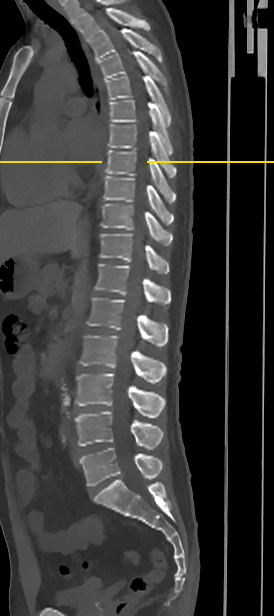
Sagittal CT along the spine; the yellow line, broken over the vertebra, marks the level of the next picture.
The slice is at T8.
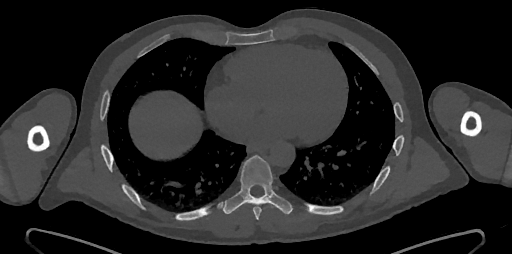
CT, axial slice, bone window.
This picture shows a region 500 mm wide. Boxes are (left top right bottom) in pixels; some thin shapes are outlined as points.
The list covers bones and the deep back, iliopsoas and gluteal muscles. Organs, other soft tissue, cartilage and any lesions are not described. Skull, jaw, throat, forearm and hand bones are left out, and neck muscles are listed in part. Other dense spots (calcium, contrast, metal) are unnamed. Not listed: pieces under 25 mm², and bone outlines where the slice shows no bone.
[{"structure": "part of T7", "location": "(253 208 260 220)"}, {"structure": "T8", "location": "(222 155 292 213)"}, {"structure": "left rib 4", "location": "(346 43 377 75)"}, {"structure": "left rib 5", "location": "(394 102 402 121)"}, {"structure": "left rib 6", "location": "(392 136 404 155)"}, {"structure": "left rib 7", "location": "(369 166 390 195)"}, {"structure": "left rib 8", "location": "(302 203 343 214)"}, {"structure": "right rib 4", "location": "(137 34 168 58)"}, {"structure": "right rib 5", "location": "(100 91 110 121)"}, {"structure": "right rib 6", "location": "(101 145 113 172)"}, {"structure": "right rib 7", "location": "(123 185 145 210)"}, {"structure": "right rib 8", "location": "(175 205 213 219) and (216 201 225 209)"}, {"structure": "sternum", "location": "(224 29 274 44)"}, {"structure": "left humerus", "location": "(461 110 483 137)"}, {"structure": "right humerus", "location": "(26 125 49 152)"}, {"structure": "left paraspinal muscles", "location": "(261 207 310 229)"}, {"structure": "right paraspinal muscles", "location": "(208 207 253 232)"}]